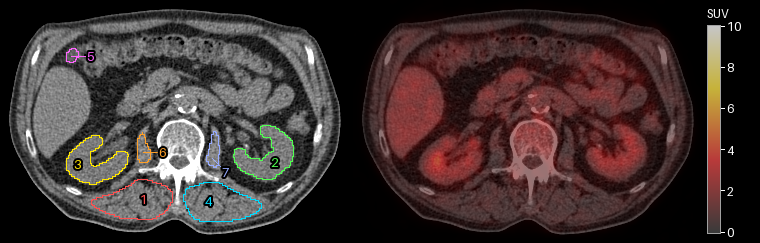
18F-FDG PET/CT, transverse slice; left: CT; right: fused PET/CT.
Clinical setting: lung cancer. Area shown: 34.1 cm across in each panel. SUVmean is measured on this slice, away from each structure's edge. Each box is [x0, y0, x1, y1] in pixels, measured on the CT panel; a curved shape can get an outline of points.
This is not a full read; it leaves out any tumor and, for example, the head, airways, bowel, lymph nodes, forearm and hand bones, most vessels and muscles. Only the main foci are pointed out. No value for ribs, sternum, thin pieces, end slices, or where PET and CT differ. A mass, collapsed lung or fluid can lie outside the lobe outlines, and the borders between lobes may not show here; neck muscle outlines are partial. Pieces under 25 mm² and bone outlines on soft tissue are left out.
Abdomen.
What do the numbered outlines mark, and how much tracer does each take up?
1: right paraspinal muscles, mean SUV 0.7
2: left kidney, mean SUV 2.3, similar to the liver
3: right kidney, mean SUV 2.5, above the liver
4: left paraspinal muscles, mean SUV 0.7
5: gallbladder
6: right psoas muscle, mean SUV 0.8
7: left psoas muscle, mean SUV 0.8
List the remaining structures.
Liver: [32, 66, 90, 156]; mean SUV 2.1
Pancreas: [126, 69, 170, 102]; mean SUV 1.6, below the liver
Aorta: [176, 91, 198, 111]; mean SUV 1.6, below the liver
IVC: [143, 103, 156, 111]
Vertebra: outline 173,120 187,120 198,126 204,137 199,167 216,179 196,173 193,181 188,174 183,174 176,204 176,180 172,173 166,173 162,178 159,171 140,171 159,164 157,135 165,123; mean SUV 1.9
Right ribs: [26, 129, 35, 154] and [66, 186, 79, 193]
Left ribs: [314, 123, 321, 142] and [277, 182, 292, 191]
Increased uptake in or close to the right kidney lies at [81, 156, 86, 163]; SUV up to 4.3 here.